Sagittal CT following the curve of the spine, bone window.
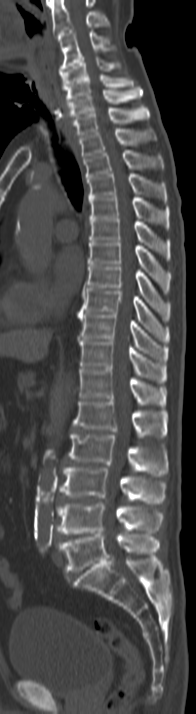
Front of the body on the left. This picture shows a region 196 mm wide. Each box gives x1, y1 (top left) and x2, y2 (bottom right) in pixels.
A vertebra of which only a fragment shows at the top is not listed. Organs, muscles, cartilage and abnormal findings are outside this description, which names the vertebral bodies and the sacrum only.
C2: x1=50 y1=0 x2=71 y2=35 (only partly shown). C3: x1=59 y1=33 x2=76 y2=48. The C4 vertebra is at x1=64 y1=48 x2=82 y2=65. The C5 vertebra is at x1=60 y1=64 x2=85 y2=83. C6: x1=67 y1=80 x2=89 y2=98. The C7 vertebra is at x1=70 y1=99 x2=93 y2=116. T1 at x1=76 y1=114 x2=97 y2=134. The T2 vertebra is at x1=81 y1=135 x2=102 y2=155. T3: x1=86 y1=156 x2=109 y2=175. The T4 vertebra is at x1=89 y1=177 x2=115 y2=196. T5 at x1=92 y1=198 x2=118 y2=218. T6 at x1=92 y1=219 x2=119 y2=239. The T7 vertebra is at x1=90 y1=243 x2=119 y2=263. T8 at x1=89 y1=267 x2=121 y2=287. The T9 vertebra is at x1=83 y1=289 x2=120 y2=311. The T10 vertebra is at x1=83 y1=315 x2=115 y2=338. T11 at x1=81 y1=342 x2=112 y2=365. T12: x1=80 y1=369 x2=112 y2=396. L1: x1=75 y1=402 x2=115 y2=428. L2: x1=70 y1=435 x2=113 y2=462. The L3 vertebra is at x1=63 y1=468 x2=107 y2=494. L4 at x1=60 y1=504 x2=102 y2=533. L5 at x1=64 y1=535 x2=104 y2=569. The sacrum and coccyx are at x1=74 y1=555 x2=171 y2=701.